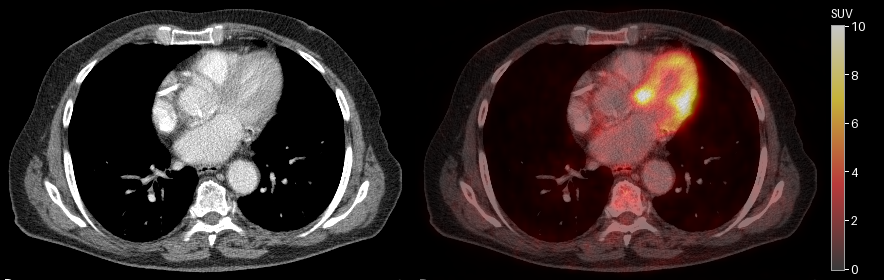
18F-FDG PET/CT, axial view; left: CT; right: fused PET/CT.
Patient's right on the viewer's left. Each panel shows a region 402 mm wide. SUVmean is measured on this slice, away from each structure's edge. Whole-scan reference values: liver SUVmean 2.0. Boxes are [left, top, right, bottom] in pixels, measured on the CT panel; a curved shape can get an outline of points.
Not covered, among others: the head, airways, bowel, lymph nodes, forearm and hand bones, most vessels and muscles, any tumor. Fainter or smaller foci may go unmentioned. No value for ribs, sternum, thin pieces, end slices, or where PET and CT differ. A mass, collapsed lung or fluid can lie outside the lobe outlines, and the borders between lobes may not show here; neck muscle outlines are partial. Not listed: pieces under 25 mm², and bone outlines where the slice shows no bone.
Chest.
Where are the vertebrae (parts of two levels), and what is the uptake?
At [194, 181, 227, 216] and outline 225,218 243,229 244,234 232,228 224,228 218,231 194,231 186,240 182,237 184,232 189,231 194,224 215,226 and [208, 235, 215, 243]; SUVmean about 3.0.
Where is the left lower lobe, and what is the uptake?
At [239, 109, 343, 231]; SUVmean about 0.7, well below the liver.
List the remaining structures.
Right scapula: outline 47,182 56,188 63,205 82,220 84,225 79,225 72,220 51,198 46,187
Aorta: [227, 160, 258, 194] and [178, 86, 210, 117]; SUVmean about 1.4, below the liver
Myocardium: outline 259,50 270,52 283,64 284,89 272,117 260,128 250,129 247,124 270,96 273,86 270,67 260,60 250,63 229,97 216,93 214,86 245,55; SUVmean about 6.0, well above the liver
Left scapula: outline 366,181 368,186 365,196 343,218 332,225 325,226 329,219 344,213 352,205 361,185
Left ribs: [301, 52, 323, 73] and [336, 90, 349, 120] and outline 348,147 349,176 340,200 320,225 304,236 299,236 309,232 327,213 341,182
Sternum: [171, 29, 213, 43]
Right deep back muscles: [168, 234, 207, 254]; SUVmean about 1.0
Right ventricle: [184, 49, 244, 85]; SUVmean about 1.6, below the liver
Right ribs: [76, 61, 95, 83] and [64, 101, 72, 126] and outline 67,152 72,163 73,179 81,206 87,219 98,231 88,222 71,193 65,171 and [190, 209, 194, 220]
Left deep back muscles: [218, 232, 257, 251]; SUVmean about 1.0
Right lower lobe: [68, 126, 197, 242]; SUVmean about 0.7, well below the liver
Left atrium: [178, 112, 243, 162]; SUVmean about 1.7, similar to the liver
Right atrium: [148, 75, 178, 133]; SUVmean about 1.4, below the liver
Right middle lobe: [70, 44, 197, 146]; SUVmean about 0.5, well below the liver
Left upper lobe: [262, 47, 338, 140]; SUVmean about 0.7, well below the liver
Left ventricle: [213, 61, 272, 125]; SUVmean about 4.1, well above the liver